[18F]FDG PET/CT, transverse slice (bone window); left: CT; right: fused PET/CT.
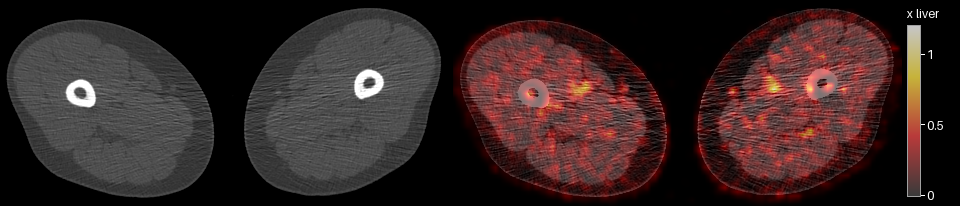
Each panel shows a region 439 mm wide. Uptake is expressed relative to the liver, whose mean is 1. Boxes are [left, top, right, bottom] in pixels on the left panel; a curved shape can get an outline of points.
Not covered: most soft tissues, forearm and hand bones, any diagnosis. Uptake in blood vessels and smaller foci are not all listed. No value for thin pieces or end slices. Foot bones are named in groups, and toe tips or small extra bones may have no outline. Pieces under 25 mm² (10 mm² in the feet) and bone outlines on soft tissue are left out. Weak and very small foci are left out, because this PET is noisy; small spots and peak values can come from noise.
Thigh level.
Outlined structures:
Left femur: [353, 68, 384, 99]; mean uptake 0.3 times the liver's
Right femur: [65, 78, 96, 107]; mean uptake 0.2 times the liver's